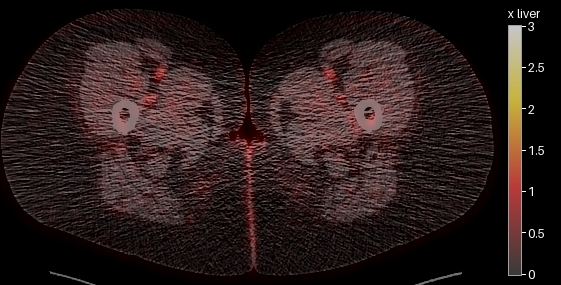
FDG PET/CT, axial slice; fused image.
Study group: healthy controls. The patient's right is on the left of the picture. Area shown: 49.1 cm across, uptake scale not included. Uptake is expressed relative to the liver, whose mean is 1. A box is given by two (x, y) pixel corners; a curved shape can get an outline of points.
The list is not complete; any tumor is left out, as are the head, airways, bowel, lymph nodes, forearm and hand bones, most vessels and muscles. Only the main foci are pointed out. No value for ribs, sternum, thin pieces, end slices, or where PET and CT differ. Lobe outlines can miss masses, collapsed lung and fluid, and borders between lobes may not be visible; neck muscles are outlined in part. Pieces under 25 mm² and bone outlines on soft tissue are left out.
Level of the upper thighs, below the pelvic bones.
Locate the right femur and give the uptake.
At (111, 99)-(138, 133); about 0.3 x liver.
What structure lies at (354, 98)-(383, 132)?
Left femur, about 0.3 x liver.
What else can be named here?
Left gluteus maximus: (331, 154)-(390, 218); about 0.2 x liver
Right gluteus maximus: (104, 156)-(176, 219); about 0.2 x liver